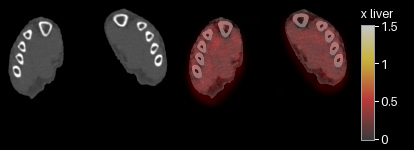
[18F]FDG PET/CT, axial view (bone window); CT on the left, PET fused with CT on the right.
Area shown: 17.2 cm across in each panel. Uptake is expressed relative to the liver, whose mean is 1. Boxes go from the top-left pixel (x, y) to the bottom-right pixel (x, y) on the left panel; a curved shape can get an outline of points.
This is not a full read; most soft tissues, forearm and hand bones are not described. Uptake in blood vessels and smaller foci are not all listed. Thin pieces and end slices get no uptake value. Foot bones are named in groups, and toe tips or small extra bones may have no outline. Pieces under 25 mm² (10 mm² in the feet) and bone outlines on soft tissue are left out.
Ankle or foot level.
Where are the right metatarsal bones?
Outline (28, 29) (32, 31) (32, 35) (25, 41) (26, 49) (23, 53) (23, 64) (20, 67) (21, 75) (16, 77) (12, 67) (17, 62) (15, 56) (18, 52) (18, 44) (23, 39) (23, 33) and (38, 20) to (52, 37).
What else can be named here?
Left metatarsal bones: outline (138, 21) (146, 23) (147, 28) (153, 34) (153, 39) (158, 45) (158, 52) (162, 56) (160, 66) (154, 64) (150, 45) (144, 33) (136, 26) and (112, 13) to (128, 27); mean uptake 0.2 times the liver's